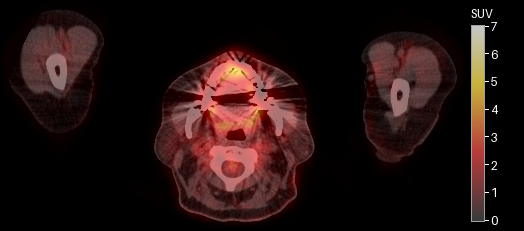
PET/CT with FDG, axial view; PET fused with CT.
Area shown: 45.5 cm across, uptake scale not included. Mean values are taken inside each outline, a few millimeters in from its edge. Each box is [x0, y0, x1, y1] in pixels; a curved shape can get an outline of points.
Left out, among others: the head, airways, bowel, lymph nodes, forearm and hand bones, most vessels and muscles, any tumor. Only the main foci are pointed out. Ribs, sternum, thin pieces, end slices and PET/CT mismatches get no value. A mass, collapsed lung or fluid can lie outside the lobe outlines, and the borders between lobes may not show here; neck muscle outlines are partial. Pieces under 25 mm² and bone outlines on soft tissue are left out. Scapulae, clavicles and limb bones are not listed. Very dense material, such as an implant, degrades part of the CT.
Level of the upper cervical spine.
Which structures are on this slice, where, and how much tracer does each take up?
Cervical vertebra, [210, 146, 256, 190], SUVmean 1.9.
Focal uptake at the level of the upper neck, over 4 cm in front of the spine, near the midline, at [228, 67, 243, 75]: peak SUV 4.9 in this picture.